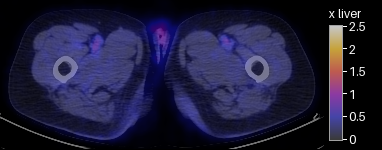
FDG PET/CT, axial slice; PET fused with CT.
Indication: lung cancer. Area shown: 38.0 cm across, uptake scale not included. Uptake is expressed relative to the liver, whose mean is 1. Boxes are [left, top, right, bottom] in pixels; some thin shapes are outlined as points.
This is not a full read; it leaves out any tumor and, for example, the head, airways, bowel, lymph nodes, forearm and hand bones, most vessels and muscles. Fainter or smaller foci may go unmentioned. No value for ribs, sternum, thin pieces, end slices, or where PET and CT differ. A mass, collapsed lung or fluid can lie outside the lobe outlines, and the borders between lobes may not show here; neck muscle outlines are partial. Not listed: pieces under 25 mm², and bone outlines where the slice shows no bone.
Level of the upper thighs, below the pelvic bones.
Anatomy and uptake:
- Left gluteus maximus: [218, 88, 268, 118]; mean uptake 0.2 times the liver's
- Right gluteus maximus: [56, 92, 111, 120]; mean uptake 0.2 times the liver's
- Left femur: [245, 56, 268, 81]; mean uptake 0.2 times the liver's
- Right femur: [53, 56, 77, 82]; mean uptake 0.2 times the liver's